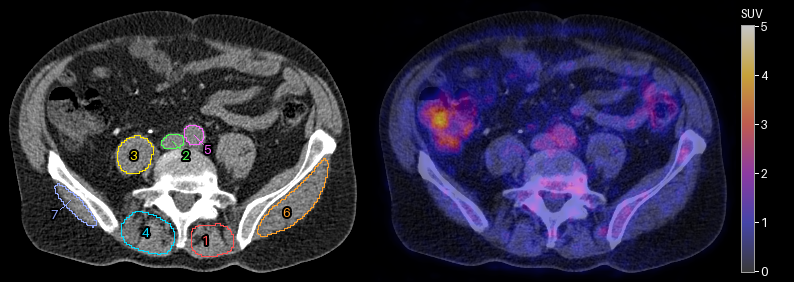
FDG PET/CT, axial slice; CT on the left, PET fused with CT on the right.
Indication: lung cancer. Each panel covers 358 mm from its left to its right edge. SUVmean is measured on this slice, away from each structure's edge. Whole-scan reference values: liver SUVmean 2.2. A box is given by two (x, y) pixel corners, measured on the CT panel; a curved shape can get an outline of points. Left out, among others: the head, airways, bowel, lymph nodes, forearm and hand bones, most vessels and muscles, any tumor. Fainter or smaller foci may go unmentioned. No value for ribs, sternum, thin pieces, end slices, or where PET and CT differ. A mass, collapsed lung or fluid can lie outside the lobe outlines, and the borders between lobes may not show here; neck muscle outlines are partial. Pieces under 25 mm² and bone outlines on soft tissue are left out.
Pelvis.
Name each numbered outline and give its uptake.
1: left deep back muscles, SUVmean 0.8
2: inferior vena cava, SUVmean 1.6, below the liver
3: right psoas, SUVmean 0.9
4: right deep back muscles, SUVmean 0.8
5: aorta, SUVmean 1.8, below the liver
6: left gluteus medius, SUVmean 0.7
7: right gluteus medius, SUVmean 0.7
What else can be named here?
Left psoas: (217, 134)-(253, 174); SUVmean 0.8
Left iliacus: outline (305, 145) (304, 157) (296, 173) (277, 187) (257, 193) (278, 172) (290, 166); SUVmean 0.6
Left ilium: outline (315, 129) (322, 129) (333, 138) (334, 150) (321, 157) (300, 181) (263, 211) (250, 242) (240, 248) (237, 232) (246, 206) (291, 181) (305, 161) (309, 138); SUVmean 1.3
Right ilium: outline (49, 151) (56, 152) (68, 173) (108, 206) (117, 222) (113, 231) (104, 230) (89, 206) (59, 179) (52, 177) (47, 170); SUVmean 1.0
Vertebra: outline (206, 171) (213, 172) (217, 188) (233, 195) (234, 201) (223, 207) (211, 204) (208, 208) (214, 218) (192, 221) (185, 229) (182, 247) (178, 247) (178, 229) (171, 217) (156, 204) (144, 205) (144, 200) (132, 192) (151, 188) (163, 175) (199, 175); SUVmean 1.5